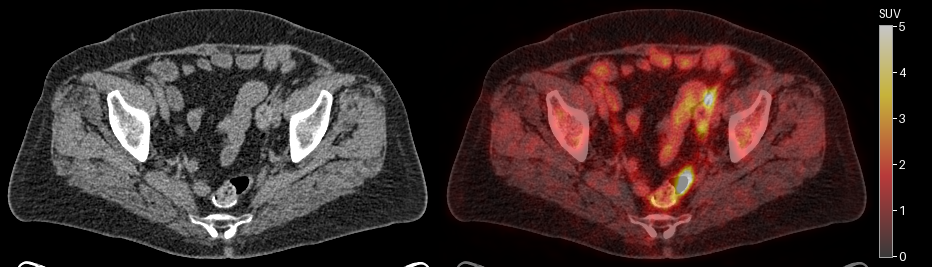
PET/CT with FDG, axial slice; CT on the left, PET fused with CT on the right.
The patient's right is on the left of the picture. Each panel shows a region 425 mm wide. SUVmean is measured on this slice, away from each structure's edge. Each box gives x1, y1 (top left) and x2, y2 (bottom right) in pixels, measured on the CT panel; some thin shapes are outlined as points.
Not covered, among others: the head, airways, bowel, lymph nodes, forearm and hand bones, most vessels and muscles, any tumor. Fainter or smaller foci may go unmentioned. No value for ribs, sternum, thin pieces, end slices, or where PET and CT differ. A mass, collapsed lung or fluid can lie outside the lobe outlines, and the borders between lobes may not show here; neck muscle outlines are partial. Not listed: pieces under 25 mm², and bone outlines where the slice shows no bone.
Pelvic level.
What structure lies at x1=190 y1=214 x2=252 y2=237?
Sacrum, SUVmean about 1.1.
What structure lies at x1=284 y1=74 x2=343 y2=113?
Left iliopsoas, SUVmean about 0.9.
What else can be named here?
Left external iliac artery: x1=276 y1=95 x2=283 y2=108
Left ilium: x1=290 y1=91 x2=332 y2=162; SUVmean about 1.7
Right external iliac or femoral artery: x1=150 y1=80 x2=163 y2=97
Right external iliac vein: x1=159 y1=97 x2=169 y2=119
Right iliopsoas: x1=94 y1=75 x2=153 y2=113; SUVmean about 1.0
Left external iliac vein: x1=271 y1=103 x2=281 y2=126
Left gluteus maximus: x1=256 y1=160 x2=375 y2=228; SUVmean about 0.7
Left gluteus medius: x1=308 y1=98 x2=383 y2=168; SUVmean about 1.0
Right gluteus medius: outline 67,104 75,109 83,125 106,144 112,156 123,161 132,171 112,160 68,157 57,151 54,121 57,112; SUVmean about 1.1
Right ilium: x1=107 y1=91 x2=149 y2=160; SUVmean about 1.7
Left gluteus minimus: outline 342,94 355,97 352,119 329,146 316,153 335,122; SUVmean about 0.9
Right gluteus minimus: outline 87,94 98,101 104,122 123,150 108,143 82,113 82,98; SUVmean about 0.8
Right gluteus maximus: outline 59,158 101,164 150,187 180,209 189,227 184,231 174,231 158,220 85,190 62,176 57,168; SUVmean about 0.6
There is increased uptake outside the named organs at x1=264 y1=92 x2=274 y2=105 (peak over SUV 5, where the scale ends). Uptake is also increased at x1=237 y1=170 x2=253 y2=193 (peak over SUV 5, where the scale ends).